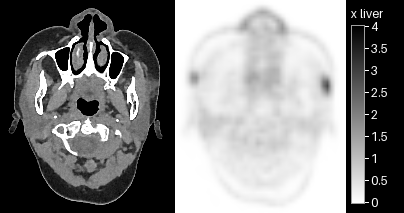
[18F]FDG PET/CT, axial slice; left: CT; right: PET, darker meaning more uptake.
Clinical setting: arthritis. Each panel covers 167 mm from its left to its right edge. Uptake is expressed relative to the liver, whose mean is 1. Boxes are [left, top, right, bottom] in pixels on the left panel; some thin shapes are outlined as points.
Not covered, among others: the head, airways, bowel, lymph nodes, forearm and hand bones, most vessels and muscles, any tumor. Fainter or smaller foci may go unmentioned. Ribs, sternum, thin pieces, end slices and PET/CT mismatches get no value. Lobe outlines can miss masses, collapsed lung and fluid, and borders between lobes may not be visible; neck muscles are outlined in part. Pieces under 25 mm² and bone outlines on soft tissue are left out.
Level of the upper cervical spine.
[{"structure": "cervical vertebrae (parts of two levels)", "location": "[63, 121, 76, 137] and [75, 123, 101, 137] and [51, 124, 59, 134] and [102, 124, 108, 140]"}]
Focal uptake at the level of the upper neck, far left of the midline, at [146, 77, 155, 93]: peak uptake 2.8 times the liver's mean. A focus of increased uptake lies at the level of the upper neck, over 4 cm in front of the spine, at [105, 24, 108, 32]; peak uptake 1.6 times the liver's mean. A focus of increased uptake lies at the level of the upper neck, over 4 cm in front of the spine, right of the midline, at [16, 75, 22, 81]; peak uptake 1.6 times the liver's mean.